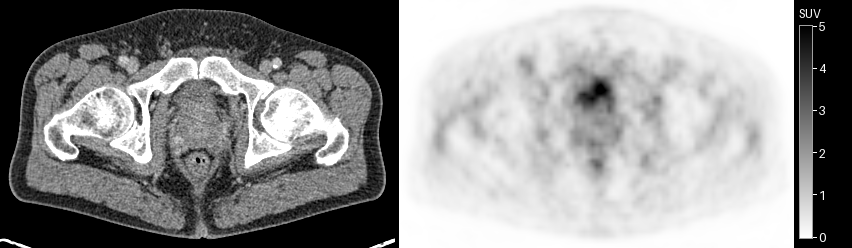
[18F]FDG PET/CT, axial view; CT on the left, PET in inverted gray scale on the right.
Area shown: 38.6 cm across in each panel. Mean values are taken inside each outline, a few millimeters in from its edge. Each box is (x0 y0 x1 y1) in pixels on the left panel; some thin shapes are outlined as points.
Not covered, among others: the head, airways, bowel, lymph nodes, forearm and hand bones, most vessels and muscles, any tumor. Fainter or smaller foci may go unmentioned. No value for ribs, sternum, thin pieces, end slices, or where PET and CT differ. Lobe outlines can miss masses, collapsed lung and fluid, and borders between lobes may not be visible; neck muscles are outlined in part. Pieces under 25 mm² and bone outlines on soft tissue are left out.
The slice passes through the pelvis.
| Structure | Location | Uptake |
|---|---|---|
| urinary bladder | (182 84 211 105) | peak above SUV 5, the top of the scale |
| left femoral artery | (272 58 282 67) | - |
| right femoral artery | (118 56 128 66) | - |
| left femoral vein | (260 59 271 74) | - |
| right femoral vein | (127 58 139 72) | - |
| left gluteus maximus | (217 159 362 224) | SUVmean 0.6 |
| right gluteus maximus | (32 156 180 226) | SUVmean 0.6 |
| left iliopsoas | (286 64 314 86) | SUVmean 0.8 |
| right iliopsoas | (86 64 114 81) | SUVmean 0.8 |
| left hip bone | outline 209,56 225,58 247,78 273,84 273,89 256,102 254,118 263,130 285,139 290,149 261,158 246,167 244,158 249,146 246,101 239,94 224,92 219,84 200,77 201,61 | SUVmean 1.3 |
| right acetabulum, ischium and pubic bone | outline 172,58 193,59 196,75 178,84 174,91 160,91 149,99 151,158 141,164 110,142 143,117 140,102 127,91 129,85 156,75 | SUVmean 1.3 |
| left femur | (261 88 349 164) | SUVmean 0.5 |
| right femur | (43 86 133 159) | SUVmean 0.7 |